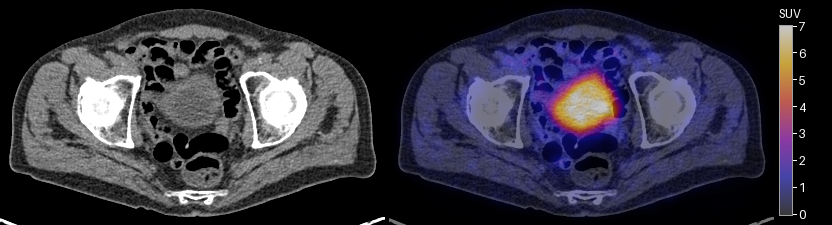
[18F]FDG PET/CT, axial slice; CT on the left, PET fused with CT on the right.
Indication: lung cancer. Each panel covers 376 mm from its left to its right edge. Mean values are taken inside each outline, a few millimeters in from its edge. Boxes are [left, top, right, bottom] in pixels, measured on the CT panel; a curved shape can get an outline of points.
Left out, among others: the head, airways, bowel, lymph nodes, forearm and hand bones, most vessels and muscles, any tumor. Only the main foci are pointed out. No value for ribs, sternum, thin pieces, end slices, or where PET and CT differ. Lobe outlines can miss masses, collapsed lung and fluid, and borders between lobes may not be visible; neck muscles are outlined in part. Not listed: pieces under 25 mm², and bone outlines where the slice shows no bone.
Pelvic level.
| Structure | Location | Uptake |
|---|---|---|
| urinary bladder | [158, 76, 219, 125] | peak over SUV 7, where the scale ends |
| left external iliac or femoral artery | [257, 53, 270, 63] | - |
| right external iliac or femoral artery | [111, 55, 124, 63] | - |
| left external iliac or femoral vein | [243, 58, 257, 71] | - |
| right external iliac or femoral vein | [123, 61, 137, 74] | - |
| left gluteus maximus | outline 349,135 353,135 354,148 347,162 306,166 248,196 232,196 232,190 243,178 271,161 308,147 334,143 | SUVmean about 0.5 |
| right gluteus maximus | outline 32,144 68,147 105,158 133,170 161,192 165,200 154,199 82,172 35,165 29,159 | SUVmean about 0.6 |
| left gluteus medius | [317, 81, 350, 142] | SUVmean about 0.6 |
| right gluteus medius | [26, 78, 59, 145] | SUVmean about 0.6 |
| left gluteus minimus | outline 320,73 330,81 327,108 313,131 292,139 314,102 | SUVmean about 0.7 |
| right gluteus minimus | outline 58,80 62,81 65,100 77,120 91,133 91,139 71,131 58,120 52,106 | SUVmean about 0.7 |
| left iliopsoas | [266, 49, 304, 75] | SUVmean about 0.6 |
| right iliopsoas | [72, 52, 119, 79] | SUVmean about 0.6 |
| left ilium and acetabulum | [240, 72, 305, 148] | SUVmean about 0.4 |
| right ilium and acetabulum | [78, 75, 141, 148] | SUVmean about 0.4 |
| sacrum | [166, 190, 225, 203] | - |
| left femur | [270, 94, 289, 113] | - |